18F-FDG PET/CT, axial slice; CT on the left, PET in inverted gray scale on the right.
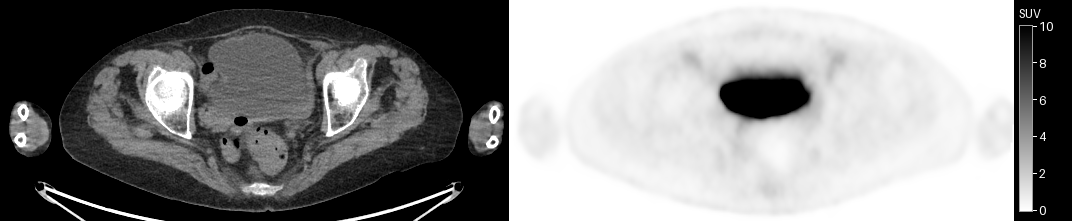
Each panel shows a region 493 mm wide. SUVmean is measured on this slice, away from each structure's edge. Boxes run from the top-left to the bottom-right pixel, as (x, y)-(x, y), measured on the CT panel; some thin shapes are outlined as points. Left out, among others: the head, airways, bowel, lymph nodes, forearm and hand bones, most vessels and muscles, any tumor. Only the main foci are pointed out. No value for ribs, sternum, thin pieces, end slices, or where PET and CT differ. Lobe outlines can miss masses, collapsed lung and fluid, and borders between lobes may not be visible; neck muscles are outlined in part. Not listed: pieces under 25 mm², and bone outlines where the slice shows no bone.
Pelvis.
[{"structure": "bladder", "location": "(210, 34)-(305, 110)", "uptake": "peak above the display maximum of SUV 10"}, {"structure": "left external iliac or femoral artery", "location": "(325, 51)-(337, 62)"}, {"structure": "right external iliac or femoral artery", "location": "(175, 51)-(185, 60)"}, {"structure": "left external iliac or femoral vein", "location": "(316, 58)-(329, 78)"}, {"structure": "right external iliac or femoral vein", "location": "(183, 58)-(193, 69)"}, {"structure": "left gluteus maximus", "location": "outline (413, 121) (415, 123) (395, 140) (343, 162) (307, 188) (288, 190) (292, 179) (331, 147) (377, 127)", "uptake": "mean SUV 0.8"}, {"structure": "right gluteus maximus", "location": "outline (99, 129) (187, 150) (228, 179) (232, 191) (223, 193) (169, 165) (121, 152)", "uptake": "mean SUV 0.9"}, {"structure": "left gluteus medius", "location": "(370, 73)-(422, 126)", "uptake": "mean SUV 0.8"}, {"structure": "right gluteus medius", "location": "(89, 88)-(140, 134)", "uptake": "mean SUV 0.9"}, {"structure": "left gluteus minimus", "location": "outline (385, 71) (392, 75) (389, 87) (374, 111) (358, 122) (362, 109)", "uptake": "mean SUV 0.7"}, {"structure": "right gluteus minimus", "location": "outline (121, 79) (128, 83) (154, 117) (157, 126) (147, 123) (132, 111) (119, 91)", "uptake": "mean SUV 0.8"}, {"structure": "left iliopsoas muscle", "location": "(332, 46)-(380, 70)", "uptake": "mean SUV 1.1"}, {"structure": "right iliopsoas muscle", "location": "(130, 50)-(183, 71)", "uptake": "mean SUV 1.1"}, {"structure": "left iliac bone and acetabulum", "location": "(323, 58)-(368, 135)", "uptake": "mean SUV 0.9"}, {"structure": "right iliac bone and acetabulum", "location": "(146, 66)-(192, 138)", "uptake": "mean SUV 0.8"}, {"structure": "coccyx or lowest sacrum", "location": "(243, 184)-(278, 194)"}, {"structure": "right femur", "location": "(160, 84)-(172, 97)"}]
Increased uptake in or close to the bladder lies at (210, 72)-(302, 120); peak above the display maximum of SUV 10.